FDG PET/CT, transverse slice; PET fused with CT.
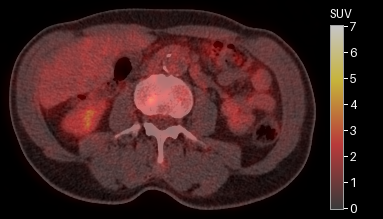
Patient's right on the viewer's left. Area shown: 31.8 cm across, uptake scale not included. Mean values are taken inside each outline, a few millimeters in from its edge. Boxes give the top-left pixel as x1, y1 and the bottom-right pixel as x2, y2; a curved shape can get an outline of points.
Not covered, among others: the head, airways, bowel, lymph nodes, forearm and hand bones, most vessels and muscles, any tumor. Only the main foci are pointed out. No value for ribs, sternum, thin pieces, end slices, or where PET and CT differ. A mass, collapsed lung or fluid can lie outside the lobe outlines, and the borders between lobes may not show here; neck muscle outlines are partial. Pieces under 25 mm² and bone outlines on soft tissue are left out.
The slice passes through the abdomen.
Gallbladder: x1=122 y1=52 x2=138 y2=60. Right kidney x1=62 y1=99 x2=104 y2=134: SUVmean 2.5. The liver is at x1=38 y1=28 x2=152 y2=106, SUVmean 1.6. Aorta, x1=162 y1=50 x2=186 y2=74, SUVmean 1.5. Left deep back muscles, x1=165 y1=142 x2=224 y2=191, SUVmean 0.6. Right deep back muscles x1=93 y1=139 x2=155 y2=186: SUVmean 0.6. Left psoas x1=191 y1=92 x2=215 y2=134: SUVmean 0.7. Right psoas, x1=110 y1=88 x2=132 y2=127, SUVmean 0.8. Vertebra x1=135 y1=75 x2=192 y2=117 and x1=116 y1=124 x2=138 y2=135 and outline 145,124 154,125 161,132 170,127 181,127 194,136 195,140 181,131 175,137 168,135 161,147 163,157 159,163 158,139 155,135 147,134: SUVmean 1.8.